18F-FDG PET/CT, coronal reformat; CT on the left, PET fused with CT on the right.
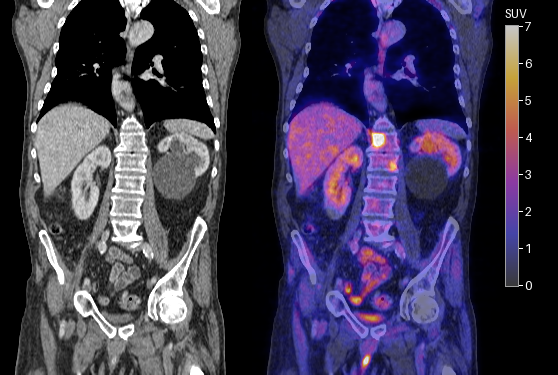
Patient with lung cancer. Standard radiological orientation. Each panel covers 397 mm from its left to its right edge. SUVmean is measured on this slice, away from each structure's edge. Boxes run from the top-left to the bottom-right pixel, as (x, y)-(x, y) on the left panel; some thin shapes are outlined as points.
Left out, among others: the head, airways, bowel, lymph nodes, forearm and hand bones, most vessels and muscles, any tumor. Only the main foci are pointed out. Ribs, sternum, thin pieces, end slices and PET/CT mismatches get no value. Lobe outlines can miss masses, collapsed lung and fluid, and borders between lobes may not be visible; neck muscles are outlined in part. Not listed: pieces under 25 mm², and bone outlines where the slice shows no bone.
The plane lies in the middle of the trunk.
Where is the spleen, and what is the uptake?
At (163, 120)-(213, 140); SUVmean 1.6, below the liver.
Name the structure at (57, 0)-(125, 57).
Right upper lobe, SUVmean 0.5, well below the liver.
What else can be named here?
Right ilium: outline (40, 231) (45, 232) (51, 244) (56, 263) (62, 274) (61, 282) (47, 256) (45, 246) (40, 241) (40, 236) (38, 235); SUVmean 1.6
Right kidney: (71, 146)-(110, 220); SUVmean 3.2, similar to the liver
Left lower lobe: (133, 58)-(215, 132) and (132, 43)-(156, 72); SUVmean 0.5, well below the liver
Right lower lobe: (38, 39)-(124, 126); SUVmean 0.7, well below the liver
Right psoas: outline (110, 172) (112, 179) (108, 193) (107, 220) (93, 243) (89, 243); SUVmean 0.9
Liver: (36, 105)-(108, 198); SUVmean 2.9 away from the focus
Vertebrae (parts of 8 levels): (126, 0)-(139, 16) and (135, 7)-(139, 16) and (122, 118)-(140, 128) and (115, 133)-(147, 151) and (115, 154)-(146, 171) and (112, 174)-(144, 194) and (110, 197)-(141, 216) and (111, 221)-(141, 241); SUVmean 2.2 outside the foci
Right common iliac vein: (101, 229)-(109, 241)
Left iliac artery: (142, 244)-(152, 258); SUVmean 2.2, below the liver
Right gluteus minimus: (42, 249)-(45, 261)
Right femoral artery: (61, 321)-(63, 325)
Left gluteus medius: (199, 236)-(208, 293); SUVmean 1.8
Left pubic bone: (119, 324)-(133, 338); SUVmean 1.6
Left upper lobe: (140, 0)-(201, 68); SUVmean 0.5, well below the liver
Left ribs: (144, 0)-(147, 3) and (189, 11)-(196, 20) and (197, 30)-(203, 38) and (200, 45)-(206, 53) and (202, 66)-(206, 74) and (202, 79)-(208, 89) and (206, 97)-(211, 106) and (214, 118)-(218, 126) and (214, 141)-(217, 149) and (212, 169)-(215, 177)
Right iliopsoas: (46, 255)-(83, 314); SUVmean 1.5
Left iliac vein: (127, 246)-(139, 250)
Aorta: (111, 73)-(133, 110) and (129, 21)-(154, 46); SUVmean 2.0, below the liver
Right external iliac or femoral vein: (85, 285)-(91, 290)
Left gluteus minimus: (188, 253)-(201, 301); SUVmean 1.4
Left ilium and acetabulum: outline (197, 217) (201, 217) (205, 223) (206, 230) (203, 232) (201, 241) (194, 247) (187, 264) (187, 269) (180, 285) (182, 293) (178, 297) (167, 297) (160, 305) (156, 305) (156, 318) (151, 318) (147, 314) (148, 296) (157, 281) (168, 274) (173, 266) (188, 252) (191, 234); SUVmean 1.2
Right iliac artery: (97, 242)-(105, 252)
Left iliopsoas: outline (148, 159) (150, 161) (152, 203) (164, 232) (166, 254) (169, 259) (179, 250) (186, 236) (189, 236) (187, 252) (169, 269) (165, 269) (155, 260) (153, 249) (148, 243) (144, 230) (143, 206) (147, 196) and outline (189, 313) (190, 313) (191, 316) (189, 320) (187, 321) (187, 329) (185, 330) (184, 335) (179, 338) (176, 335) (176, 328) (177, 326) (180, 326) (181, 324) (183, 324) (184, 322) (188, 320); SUVmean 1.1
Right hip bone: outline (77, 291) (88, 292) (97, 310) (115, 328) (114, 335) (106, 335) (92, 316) (89, 314) (83, 316) (77, 310) (73, 301) (73, 296); SUVmean 1.6
Left external iliac vein: (146, 279)-(152, 288)
Left kidney: outline (175, 133) (190, 135) (206, 146) (209, 162) (206, 170) (201, 175) (198, 175) (199, 165) (197, 161) (192, 158) (191, 152) (184, 145) (183, 147) (180, 145) (172, 147) (171, 145) (163, 153) (158, 151) (159, 142); SUVmean 3.5, above the liver
Right scapula: (37, 0)-(53, 6); SUVmean 0.7
Pulmonary artery: (155, 54)-(162, 70)
Urinary bladder: (103, 311)-(130, 323); peak SUV 5.7 in this picture
Right adrenal gland: (106, 133)-(110, 138)
Left external iliac artery: (151, 276)-(155, 282)
Right ribs: (68, 0)-(76, 8) and (57, 19)-(64, 27) and (54, 43)-(58, 53) and (52, 67)-(56, 76) and (45, 82)-(49, 93) and (38, 101)-(42, 110) and (31, 124)-(35, 132) and (31, 150)-(35, 156) and (34, 174)-(39, 181)
Right external iliac artery: (84, 277)-(88, 284)
Left scapula: (197, 0)-(218, 14); SUVmean 0.9
Left femur: (159, 296)-(186, 323) and (190, 364)-(202, 374); SUVmean 0.6
Increased uptake in or close to the urinary bladder lies at (112, 315)-(125, 320); peak SUV 5.7 in this picture. Increased uptake in or close to the left kidney lies at (172, 141)-(180, 151) and (194, 157)-(197, 160); highest among them: peak SUV 5.0 in this picture. Increased uptake in or close to the right kidney lies at (77, 178)-(84, 194), (83, 172)-(86, 175) and (95, 156)-(105, 162); highest among them: peak SUV 5.9 in this picture.
There is a focus of increased uptake in the spine (peak above SUV 7, the top of the scale), at (118, 133)-(132, 147). There is a focus of increased uptake in the region below the hip bones, right of the midline (peak above SUV 7, the top of the scale), at (110, 354)-(117, 366). Focal uptake in the spine, at (137, 163)-(143, 170): peak SUV 5.9 in this picture. A focus of increased uptake lies over the liver, at (81, 148)-(83, 151); peak SUV 4.6 in this picture.
Further areas of uptake in the abdomen or pelvis: (99, 296)-(108, 303), (93, 287)-(97, 293) and (113, 251)-(118, 254); brightest of these: peak SUV 6.4 in this picture.